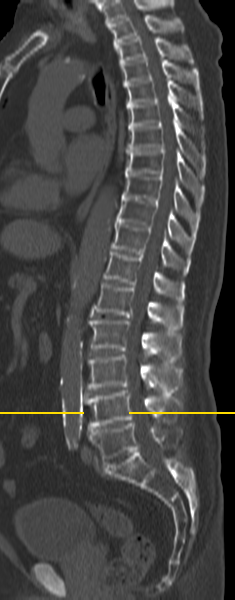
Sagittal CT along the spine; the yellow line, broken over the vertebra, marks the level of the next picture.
The line runs through the body of L4.
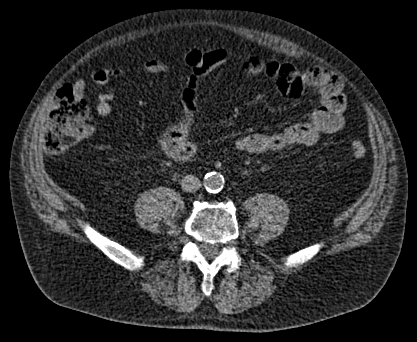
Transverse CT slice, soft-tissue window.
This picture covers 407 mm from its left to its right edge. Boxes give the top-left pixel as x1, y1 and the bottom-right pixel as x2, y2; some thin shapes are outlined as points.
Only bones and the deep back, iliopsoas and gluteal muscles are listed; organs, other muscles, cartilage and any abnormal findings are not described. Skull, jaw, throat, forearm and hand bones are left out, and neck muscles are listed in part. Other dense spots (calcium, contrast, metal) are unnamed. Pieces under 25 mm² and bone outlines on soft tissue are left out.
| Structure | Location |
|---|---|
| L4 vertebra | x1=184 y1=202 x2=237 y2=242 and outline 192,250 196,250 207,265 226,251 233,257 236,265 231,272 227,270 231,265 223,264 211,277 213,287 210,293 204,293 201,285 203,271 196,262 186,259 |
| part of L5 | x1=181 y1=243 x2=194 y2=259 and x1=231 y1=248 x2=240 y2=264 |
| left ilium | x1=284 y1=242 x2=323 y2=267 |
| right ilium | outline 80,220 140,259 142,265 139,269 126,269 106,255 87,238 |
| left deep back muscles | x1=217 y1=265 x2=274 y2=312 |
| right deep back muscles | x1=144 y1=260 x2=199 y2=309 |
| left psoas | x1=247 y1=194 x2=285 y2=239 |
| right psoas | x1=138 y1=188 x2=180 y2=230 |